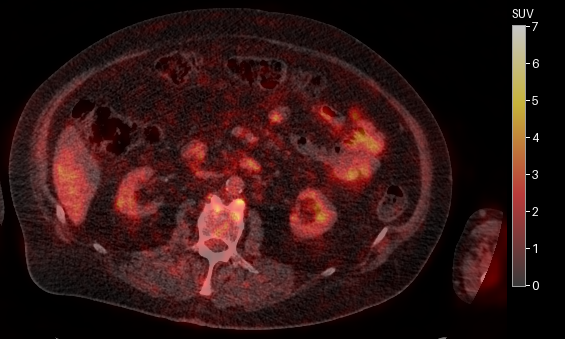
18F-FDG PET/CT, axial slice; fused image.
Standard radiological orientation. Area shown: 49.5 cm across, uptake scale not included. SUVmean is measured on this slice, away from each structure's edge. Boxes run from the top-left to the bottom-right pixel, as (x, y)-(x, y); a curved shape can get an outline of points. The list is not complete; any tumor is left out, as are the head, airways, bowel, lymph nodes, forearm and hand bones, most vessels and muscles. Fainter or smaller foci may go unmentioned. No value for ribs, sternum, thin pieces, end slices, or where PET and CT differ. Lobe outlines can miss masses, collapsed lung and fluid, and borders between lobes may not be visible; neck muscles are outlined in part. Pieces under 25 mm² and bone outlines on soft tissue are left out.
Abdominal level.
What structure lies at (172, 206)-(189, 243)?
Right psoas, SUVmean about 1.0.
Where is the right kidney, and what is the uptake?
At (116, 167)-(161, 217); SUVmean about 2.4.
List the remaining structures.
Right deep back muscles: (127, 256)-(205, 297); SUVmean about 0.9
Left psoas: (246, 213)-(260, 254); SUVmean about 0.9
Inferior vena cava: (199, 172)-(212, 177)
Vertebra: outline (218, 203) (235, 205) (243, 213) (243, 229) (234, 248) (255, 271) (242, 263) (235, 263) (232, 257) (218, 260) (209, 276) (209, 294) (203, 294) (199, 292) (206, 282) (210, 263) (205, 255) (192, 247) (199, 241) (198, 218) (204, 206); SUVmean about 2.3
Aorta: (226, 176)-(243, 194); SUVmean about 2.2
Left deep back muscles: (215, 266)-(286, 306); SUVmean about 0.9
Right ribs: (56, 204)-(63, 220) and (93, 242)-(105, 251)
Left kidney: (290, 189)-(337, 237); SUVmean about 2.4
Liver: (52, 126)-(100, 223); SUVmean about 2.1
Left ribs: (373, 227)-(386, 243) and (323, 267)-(334, 274)